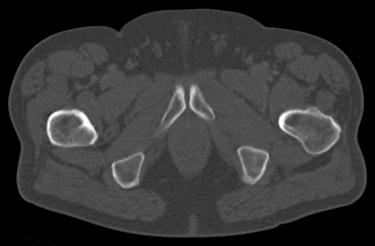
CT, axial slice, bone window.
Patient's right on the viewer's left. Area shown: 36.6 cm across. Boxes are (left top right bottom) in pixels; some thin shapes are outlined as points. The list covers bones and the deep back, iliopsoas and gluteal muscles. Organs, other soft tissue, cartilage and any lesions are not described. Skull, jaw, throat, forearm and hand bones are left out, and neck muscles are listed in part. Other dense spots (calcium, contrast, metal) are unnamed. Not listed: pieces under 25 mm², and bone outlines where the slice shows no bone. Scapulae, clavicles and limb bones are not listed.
The slice passes through the pelvis.
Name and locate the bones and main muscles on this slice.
[{"structure": "left hip bone", "location": "(236 145 269 184) and (190 83 215 125)"}, {"structure": "right hip bone", "location": "(111 151 144 187) and (154 85 186 135)"}, {"structure": "left gluteus maximus", "location": "(220 154 349 221)"}, {"structure": "right gluteus maximus", "location": "(36 159 162 218)"}, {"structure": "left iliopsoas", "location": "(273 77 304 104)"}, {"structure": "right iliopsoas", "location": "(79 92 98 116)"}]